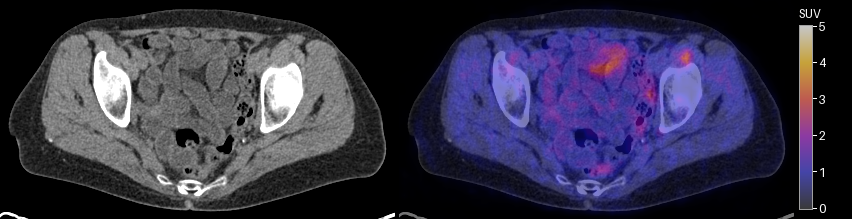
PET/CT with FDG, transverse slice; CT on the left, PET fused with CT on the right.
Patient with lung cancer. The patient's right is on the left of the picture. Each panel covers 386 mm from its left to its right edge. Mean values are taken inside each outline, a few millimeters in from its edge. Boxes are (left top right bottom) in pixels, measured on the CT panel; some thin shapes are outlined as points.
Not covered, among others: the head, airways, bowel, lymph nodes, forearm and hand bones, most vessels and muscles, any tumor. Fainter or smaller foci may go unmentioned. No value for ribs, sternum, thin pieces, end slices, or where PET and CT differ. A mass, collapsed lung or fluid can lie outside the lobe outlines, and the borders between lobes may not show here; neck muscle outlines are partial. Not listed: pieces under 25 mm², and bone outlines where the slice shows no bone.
Pelvic level.
Left external iliac or femoral artery: (258 48 268 56). The right external iliac or femoral artery is at (130 46 140 56). Left external iliac or femoral vein at (249 53 260 72). The right external iliac or femoral vein is at (138 54 146 68). Left gluteus maximus, outline 349,109 351,128 340,144 286,162 249,184 233,182 241,169 273,145 333,123, SUVmean about 0.8. Right gluteus maximus, outline 47,106 73,125 125,146 154,176 156,184 143,184 119,168 56,144 44,125, SUVmean about 0.7. The left gluteus medius is at (303 59 349 127), SUVmean about 0.9. Right gluteus medius, (46 49 85 121), SUVmean about 0.9. The left gluteus minimus is at outline 312,59 316,60 319,77 316,101 300,121 287,125 306,93, SUVmean about 0.9. Right gluteus minimus (72 48 102 115): SUVmean about 0.9. The left iliopsoas is at (264 40 297 65), SUVmean about 1.6. Right iliopsoas (95 36 136 75): SUVmean about 1.1. Left ilium and acetabulum (260 63 302 132): SUVmean about 0.9. Right ilium and acetabulum, (93 51 131 127), SUVmean about 0.9. The sacrum is at (177 177 225 195) and (158 174 171 184), SUVmean about 0.7.